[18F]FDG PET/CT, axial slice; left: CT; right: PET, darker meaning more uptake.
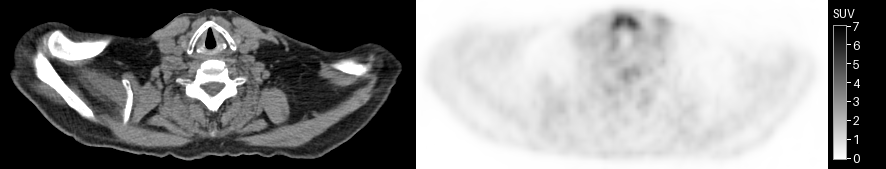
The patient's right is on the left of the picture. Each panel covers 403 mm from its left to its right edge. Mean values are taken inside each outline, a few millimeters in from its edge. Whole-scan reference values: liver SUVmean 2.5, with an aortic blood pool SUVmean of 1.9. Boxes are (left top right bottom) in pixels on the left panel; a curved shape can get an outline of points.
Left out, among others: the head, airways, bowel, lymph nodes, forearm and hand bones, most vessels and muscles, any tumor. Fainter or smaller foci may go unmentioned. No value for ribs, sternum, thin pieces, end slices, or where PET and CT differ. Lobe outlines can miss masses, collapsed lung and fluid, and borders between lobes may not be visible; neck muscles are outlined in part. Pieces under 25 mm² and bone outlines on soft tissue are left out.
Lower neck.
Right thyroid lobe: (181 40 186 47). Left deep back muscles (part) (220 98 252 130): SUVmean about 0.9. The right deep back muscles (part) are at (173 100 206 131), SUVmean about 1.0. The left clavicle is at (332 61 369 74). The right clavicle is at (48 32 108 59), SUVmean about 0.8. The right scapula is at outline 46,40 43,55 63,83 91,111 92,117 80,113 36,74 34,58 43,51 and (124 98 130 120), SUVmean about 0.9. The cervical vertebrae (parts of two levels) are at (202 60 224 68) and outline 199,69 210,77 216,77 226,69 230,80 246,80 237,83 235,93 225,97 213,111 198,97 190,96 187,86 176,80 193,81.
A focus of increased uptake lies in the lower neck, near the midline, in front of the spine, at (196 15 222 29); peak SUV 5.3 in this picture.